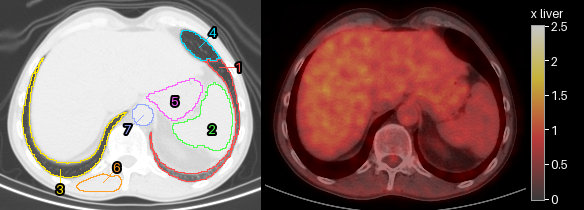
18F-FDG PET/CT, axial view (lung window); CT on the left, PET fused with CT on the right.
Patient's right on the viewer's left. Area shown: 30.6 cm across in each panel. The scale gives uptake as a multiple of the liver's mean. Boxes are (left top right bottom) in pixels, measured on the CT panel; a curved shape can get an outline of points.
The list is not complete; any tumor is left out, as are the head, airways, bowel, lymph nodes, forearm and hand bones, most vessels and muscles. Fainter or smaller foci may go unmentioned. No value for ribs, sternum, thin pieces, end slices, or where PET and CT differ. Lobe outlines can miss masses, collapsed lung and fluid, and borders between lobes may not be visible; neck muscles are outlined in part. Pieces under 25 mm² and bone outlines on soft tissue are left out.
Level of the lung bases and upper abdomen.
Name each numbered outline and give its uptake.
1: lower lobe of the left lung
2: spleen, about 0.7 x liver
3: lower lobe of the right lung
4: upper lobe of the left lung
5: stomach with its contents, about 0.9 x liver
6: right paraspinal muscles, about 0.4 x liver
7: aorta, about 0.8 x liver
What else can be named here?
Liver: (34 30 198 154); here 1.0 times the whole liver's mean
IVC: (104 96 119 110)
Left paraspinal muscles: (130 176 184 195); about 0.4 x liver
Vertebra: (109 124 148 189); about 0.5 x liver
Right ribs: (29 59 38 74) and (19 93 24 106) and (17 122 21 137) and (26 150 38 167) and (92 156 109 172) and (53 177 69 184)
Left ribs: (226 62 236 76) and (238 98 244 111) and (238 127 243 141) and (146 157 166 176) and (221 158 231 172) and (193 181 207 187)